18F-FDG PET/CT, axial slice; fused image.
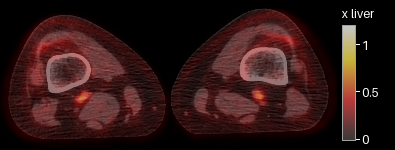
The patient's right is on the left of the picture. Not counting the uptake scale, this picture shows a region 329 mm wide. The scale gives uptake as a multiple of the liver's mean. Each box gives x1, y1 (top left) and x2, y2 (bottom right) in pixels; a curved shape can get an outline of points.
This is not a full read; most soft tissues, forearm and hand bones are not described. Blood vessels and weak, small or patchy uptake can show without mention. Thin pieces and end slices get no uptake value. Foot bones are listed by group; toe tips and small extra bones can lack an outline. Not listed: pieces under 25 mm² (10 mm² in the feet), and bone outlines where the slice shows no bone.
Thigh level.
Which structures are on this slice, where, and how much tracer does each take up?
| Structure | Location | Uptake |
|---|---|---|
| left femur | x1=239 y1=47 x2=287 y2=84 | mean uptake 0.1 times the liver's |
| right femur | x1=46 y1=53 x2=90 y2=92 | mean uptake 0.1 times the liver's |